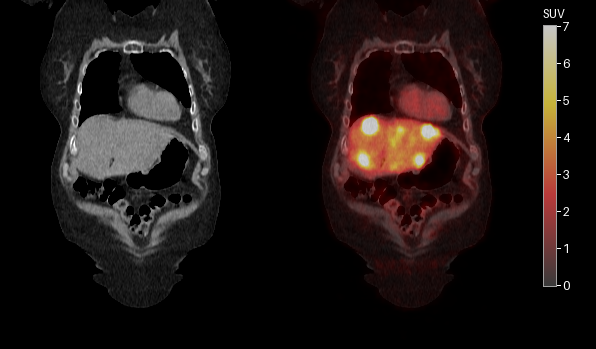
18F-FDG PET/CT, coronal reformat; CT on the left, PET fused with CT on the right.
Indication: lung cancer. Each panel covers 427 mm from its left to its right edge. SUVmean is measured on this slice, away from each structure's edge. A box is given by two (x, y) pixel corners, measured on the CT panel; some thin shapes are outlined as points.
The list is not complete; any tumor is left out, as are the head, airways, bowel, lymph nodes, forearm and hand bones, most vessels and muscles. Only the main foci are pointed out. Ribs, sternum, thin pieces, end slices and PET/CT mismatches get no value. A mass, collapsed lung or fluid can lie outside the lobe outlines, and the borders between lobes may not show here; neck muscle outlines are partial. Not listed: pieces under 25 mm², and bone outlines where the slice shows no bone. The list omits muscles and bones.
The plane lies in the front part of the trunk.
Structures:
- Liver: (73, 114)-(172, 180); SUVmean about 3.2
- Right middle lobe: (79, 79)-(118, 122); SUVmean about 0.3, well below the liver
- Left upper lobe: (130, 53)-(189, 106); SUVmean about 0.5, well below the liver
- Right upper lobe: (84, 51)-(119, 80); SUVmean about 0.4, well below the liver
- Stomach: (126, 137)-(187, 190); SUVmean about 0.4; within 1 cm of its outline or inside it: peak over SUV 7, where the scale ends
- Myocardium: outline (163, 89) (175, 96) (180, 107) (181, 113) (175, 120) (163, 117) (154, 106) (153, 98) (155, 93)
- Left ventricle: (159, 95)-(177, 117); SUVmean about 1.8, below the liver
- Right ventricle: (126, 82)-(164, 120); SUVmean about 1.6, below the liver
There is increased uptake at (90, 118)-(107, 134), (85, 151)-(98, 167), (149, 125)-(165, 139) and (142, 153)-(150, 164) (brightest of these: peak over SUV 7, where the scale ends).